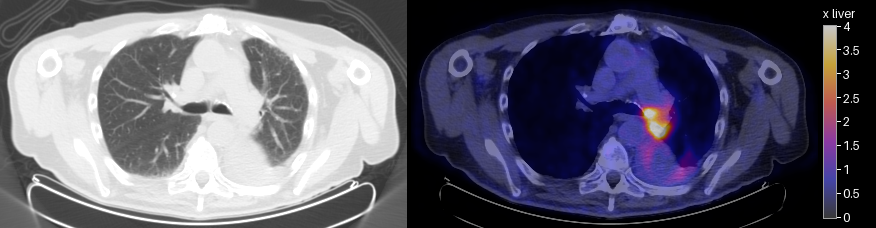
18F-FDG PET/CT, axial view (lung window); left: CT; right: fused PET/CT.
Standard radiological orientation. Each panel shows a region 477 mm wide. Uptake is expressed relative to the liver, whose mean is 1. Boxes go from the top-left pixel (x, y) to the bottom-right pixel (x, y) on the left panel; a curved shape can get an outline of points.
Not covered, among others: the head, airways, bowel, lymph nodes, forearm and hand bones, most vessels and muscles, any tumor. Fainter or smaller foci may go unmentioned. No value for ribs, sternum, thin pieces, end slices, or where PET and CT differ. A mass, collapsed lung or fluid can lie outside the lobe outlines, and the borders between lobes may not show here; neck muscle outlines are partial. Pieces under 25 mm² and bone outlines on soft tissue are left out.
The slice passes through the chest.
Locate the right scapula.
Outline (75, 138) (80, 138) (89, 151) (96, 165) (100, 181) (108, 190) (106, 195) (100, 189) (91, 162) (77, 151).
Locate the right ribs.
At (154, 26) to (165, 34) and (111, 42) to (124, 54) and (92, 67) to (101, 81) and (89, 95) to (96, 111) and (92, 124) to (102, 143) and outline (108, 159) (127, 174) (128, 181) (132, 184) (125, 184) (115, 176) (106, 163) and (170, 165) to (189, 181).
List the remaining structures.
Right deep back muscles: (165, 191) to (195, 206); mean uptake 0.3 times the liver's
Left deep back muscles: (205, 194) to (235, 207)
Sternum: (190, 15) to (229, 35)
Left scapula: outline (324, 149) (329, 150) (327, 157) (309, 173) (300, 190) (295, 193) (294, 189) (300, 179)
Aorta: (193, 40) to (223, 71) and (208, 118) to (235, 145); mean uptake 0.7 times the liver's
Right lower lobe: (109, 116) to (200, 174); mean uptake 0.3 times the liver's
Left upper lobe: (242, 38) to (308, 145); mean uptake 0.3 times the liver's
Vertebrae (parts of two levels): (188, 139) to (216, 172) and outline (194, 171) (194, 180) (201, 190) (211, 175) (232, 195) (228, 197) (213, 191) (200, 193) (191, 189) (176, 193) (168, 191) (169, 187) (187, 180) and (198, 196) to (202, 209); mean uptake 0.8 times the liver's
Right humerus: (38, 48) to (61, 76); mean uptake 0.4 times the liver's
Left humerus: (347, 59) to (369, 83); mean uptake 0.3 times the liver's
Left ribs: (257, 30) to (273, 43) and (294, 57) to (306, 74) and (309, 89) to (316, 105) and (304, 120) to (312, 137) and (290, 155) to (304, 175) and outline (218, 169) (226, 179) (235, 184) (248, 187) (272, 186) (276, 190) (269, 194) (240, 194) (218, 181) (215, 176)
Right upper lobe: (97, 34) to (194, 149); mean uptake 0.2 times the liver's
Pulmonary artery: (208, 59) to (255, 122); mean uptake 0.7 times the liver's
Increased uptake in the chest, left of the midline, next to the pulmonary artery and the aorta covers (228, 103) to (263, 163) (peak above 4 times the liver's mean, the top of the scale). Focal uptake in the chest, left of the midline, at (263, 161) to (277, 179): peak uptake 1.7 times the liver's mean.